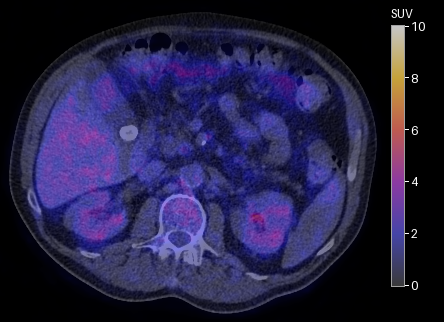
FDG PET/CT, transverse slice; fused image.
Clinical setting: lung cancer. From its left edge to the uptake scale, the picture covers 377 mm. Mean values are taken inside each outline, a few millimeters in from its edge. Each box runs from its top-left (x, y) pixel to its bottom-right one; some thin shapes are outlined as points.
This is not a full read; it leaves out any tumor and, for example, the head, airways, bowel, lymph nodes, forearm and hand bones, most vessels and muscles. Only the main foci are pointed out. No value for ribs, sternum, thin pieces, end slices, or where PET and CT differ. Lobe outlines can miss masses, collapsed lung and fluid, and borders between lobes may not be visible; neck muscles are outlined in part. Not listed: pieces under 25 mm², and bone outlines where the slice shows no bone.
Abdomen.
| Structure | Location | Uptake |
|---|---|---|
| gallbladder | (86, 62) to (133, 127) | SUVmean about 2.0 |
| left kidney | (231, 190) to (293, 252) | SUVmean about 2.5 |
| right kidney | (63, 190) to (127, 240) | SUVmean about 2.5 |
| liver | (35, 67) to (144, 207) | SUVmean about 2.4 |
| pancreas | (159, 119) to (190, 153) and (271, 171) to (290, 184) and (292, 184) to (301, 192) | SUVmean about 1.2 |
| spleen | (282, 174) to (344, 267) | SUVmean about 1.3 |
| aorta | (179, 164) to (204, 187) | SUVmean about 1.9 |
| inferior vena cava | (139, 161) to (164, 180) | SUVmean about 1.8 |
| left deep back muscles | (182, 258) to (253, 298) | SUVmean about 0.8 |
| right deep back muscles | (98, 251) to (168, 289) | SUVmean about 0.9 |
| left psoas | (208, 204) to (221, 244) | SUVmean about 0.9 |
| right psoas | (134, 199) to (154, 235) | SUVmean about 1.1 |
| vertebrae (parts of two levels) | outline (172, 194) (185, 194) (201, 204) (205, 216) (202, 240) (219, 255) (205, 249) (201, 263) (195, 264) (190, 249) (183, 249) (175, 260) (175, 251) (168, 246) (161, 254) (148, 246) (132, 246) (159, 234) (160, 208) and (163, 251) to (168, 257) and (185, 251) to (191, 263) | SUVmean about 2.5 |
| right ribs | (28, 188) to (39, 210) and (80, 251) to (99, 257) | - |
| left ribs | (317, 239) to (333, 254) and (248, 273) to (267, 278) | - |
On PET there is increased uptake at (252, 214) to (262, 221), in or next to the left kidney (peak SUV 4.7 in this picture).